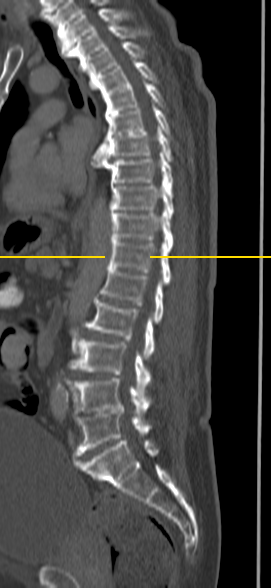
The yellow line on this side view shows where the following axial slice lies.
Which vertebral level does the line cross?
The slice is at T12.
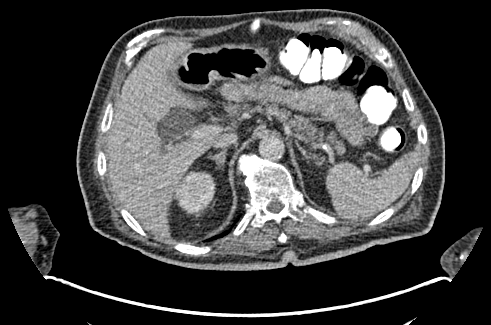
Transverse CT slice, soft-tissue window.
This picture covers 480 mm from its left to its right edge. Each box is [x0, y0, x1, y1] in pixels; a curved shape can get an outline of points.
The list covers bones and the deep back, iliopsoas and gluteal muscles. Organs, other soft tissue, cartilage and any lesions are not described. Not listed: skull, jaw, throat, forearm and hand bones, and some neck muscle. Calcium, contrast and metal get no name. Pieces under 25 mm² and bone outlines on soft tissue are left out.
The T12 vertebra is at [241, 155, 303, 226]. Left 7th rib at [378, 49, 389, 63]. Left 8th rib at [402, 90, 412, 109]. The left 9th rib is at [418, 126, 426, 142]. Left 10th rib at [413, 169, 421, 191]. Left 11th rib at [371, 209, 392, 223]. Left 12th rib: [305, 209, 335, 222] and [298, 196, 302, 205]. Right 8th rib at [102, 104, 112, 129]. Right 9th rib at [97, 152, 104, 174]. Right 10th rib at [122, 209, 144, 234]. Right 11th rib: [174, 244, 209, 253]. Right 12th rib at [234, 207, 252, 234]. The left deep back muscles are at [285, 218, 337, 240]. The right deep back muscles are at [227, 224, 276, 251].